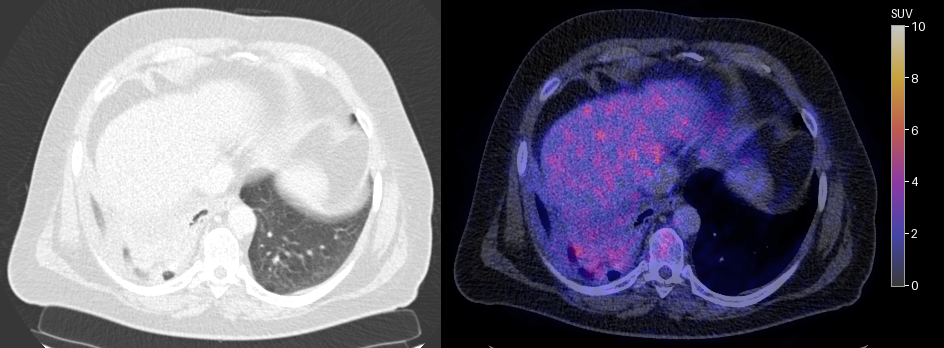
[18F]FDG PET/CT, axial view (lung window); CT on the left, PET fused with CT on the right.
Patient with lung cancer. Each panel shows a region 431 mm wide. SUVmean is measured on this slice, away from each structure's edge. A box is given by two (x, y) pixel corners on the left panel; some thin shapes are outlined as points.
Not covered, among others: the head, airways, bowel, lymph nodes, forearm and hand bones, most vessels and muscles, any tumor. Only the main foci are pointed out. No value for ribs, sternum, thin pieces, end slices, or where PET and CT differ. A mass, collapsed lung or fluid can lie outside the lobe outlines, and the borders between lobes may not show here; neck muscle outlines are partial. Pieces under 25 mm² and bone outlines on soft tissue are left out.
Lower chest and upper abdomen.
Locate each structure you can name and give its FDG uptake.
[{"structure": "liver", "location": "(95, 82)-(250, 201) and (286, 170)-(324, 192)", "uptake": "SUVmean 2.8"}, {"structure": "left lower lobe", "location": "(240, 170)-(371, 295)", "uptake": "SUVmean 0.4"}, {"structure": "left upper lobe", "location": "(349, 114)-(357, 124)"}, {"structure": "aorta", "location": "(228, 205)-(256, 233)", "uptake": "SUVmean 1.7"}, {"structure": "inferior vena cava", "location": "(195, 163)-(233, 193)", "uptake": "SUVmean 1.5"}, {"structure": "left deep back muscles", "location": "(223, 288)-(268, 316)", "uptake": "SUVmean 1.0"}, {"structure": "right deep back muscles", "location": "(157, 287)-(210, 309)", "uptake": "SUVmean 0.8"}, {"structure": "vertebrae (parts of two levels)", "location": "(198, 229)-(238, 283) and (210, 287)-(226, 297)", "uptake": "SUVmean 2.6"}, {"structure": "right ribs", "location": "(95, 79)-(113, 99) and (72, 142)-(80, 173) and outline (198, 261) (202, 263) (202, 268) (186, 285) (159, 294) (135, 292) (106, 269) (135, 287) (153, 287) (177, 279)"}, {"structure": "left ribs", "location": "(357, 110)-(371, 136) and (374, 176)-(381, 210) and outline (240, 265) (259, 287) (283, 297) (313, 293) (350, 267) (333, 287) (310, 303) (285, 306) (250, 293) (238, 276)"}]